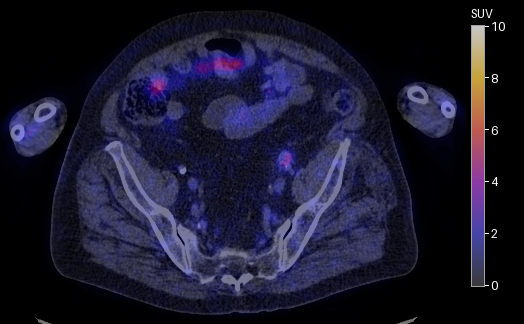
18F-FDG PET/CT, axial view; PET fused with CT.
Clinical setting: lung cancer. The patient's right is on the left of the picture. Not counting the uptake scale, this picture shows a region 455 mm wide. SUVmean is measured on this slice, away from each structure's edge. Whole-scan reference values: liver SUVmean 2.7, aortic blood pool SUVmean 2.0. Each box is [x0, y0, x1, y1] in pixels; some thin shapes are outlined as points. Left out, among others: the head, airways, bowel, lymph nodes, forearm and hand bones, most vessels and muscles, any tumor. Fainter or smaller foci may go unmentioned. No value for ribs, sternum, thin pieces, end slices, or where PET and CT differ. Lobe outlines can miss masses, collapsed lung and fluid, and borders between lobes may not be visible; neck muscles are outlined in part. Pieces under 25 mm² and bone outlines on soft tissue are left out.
The slice passes through the pelvis.
| Structure | Location | Uptake |
|---|---|---|
| left iliac artery | [279, 152, 290, 166] | - |
| right iliac artery | [179, 166, 184, 172] | - |
| left iliac vein | [273, 176, 286, 191] | - |
| right iliac vein | [187, 178, 197, 189] | - |
| left paraspinal muscles | [251, 281, 264, 289] | - |
| right paraspinal muscles | [211, 283, 227, 289] | - |
| left gluteus maximus | [281, 227, 383, 289] | mean SUV 0.8 |
| right gluteus maximus | outline 84,235 121,244 143,253 156,263 180,270 197,286 197,296 181,296 156,288 91,259 82,243 | mean SUV 0.6 |
| left gluteus medius | [322, 158, 392, 236] | mean SUV 0.8 |
| right gluteus medius | outline 90,164 100,175 113,208 152,237 153,245 128,242 85,223 79,208 77,187 82,170 | mean SUV 0.8 |
| left gluteus minimus | outline 355,150 366,160 357,188 327,214 328,206 344,182 347,155 | mean SUV 0.8 |
| right gluteus minimus | outline 102,156 109,158 121,188 140,210 146,223 134,220 114,199 99,165 | mean SUV 0.6 |
| left iliopsoas muscle | [293, 138, 340, 202] | mean SUV 0.9 |
| right iliopsoas muscle | [128, 152, 177, 205] | mean SUV 0.8 |
| left pelvic bone | outline 345,140 349,140 349,146 340,188 321,213 297,259 284,269 282,243 290,231 296,210 321,188 | mean SUV 1.1 |
| right iliac bone | outline 113,141 120,141 127,162 150,199 172,215 177,236 186,250 183,268 171,260 147,216 128,197 113,156 105,149 | mean SUV 0.9 |
| sacrum | outline 284,223 289,226 281,240 283,268 275,277 267,279 256,277 261,267 258,263 250,263 247,271 253,277 241,283 238,291 233,283 222,282 223,268 213,271 213,279 203,283 195,272 190,272 185,243 178,231 179,226 189,230 204,257 217,257 224,249 257,257 273,248 274,235 | mean SUV 0.7 |
Further areas of uptake in the abdomen or pelvis: [216, 60, 239, 68] and [153, 82, 161, 90]; brightest of these: SUV up to 5.0 here.